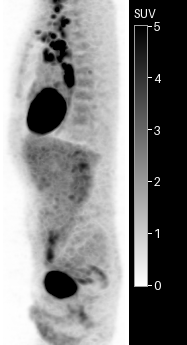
FDG PET of the trunk, maximum intensity projection, lateral view, front of the body on the left, shoulders to thighs, in inverted gray scale.
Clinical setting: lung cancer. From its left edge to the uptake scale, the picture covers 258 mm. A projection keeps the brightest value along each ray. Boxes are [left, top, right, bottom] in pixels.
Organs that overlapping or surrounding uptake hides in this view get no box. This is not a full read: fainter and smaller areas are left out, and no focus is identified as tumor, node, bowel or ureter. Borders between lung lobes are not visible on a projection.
| Structure | Location | Uptake |
|---|---|---|
| heart | [23, 77, 73, 140] | peak above SUV 5, the top of the scale |
| liver | [20, 134, 100, 209] | projected value about SUV 2.5 |
| urinary bladder | [42, 269, 78, 300] | peak above SUV 5, the top of the scale |
| kidney region | [60, 149, 94, 213] | peak SUV 4.6 in this picture |
Increased uptake at the level of the chest covers [52, 38, 72, 74] (peak above SUV 5, the top of the scale). A focus of increased uptake lies at the level of the lower neck or upper chest, at [63, 17, 70, 24]; peak above SUV 5, the top of the scale. Focal uptake at the level of the lower neck, at [53, 3, 61, 12]: peak above SUV 5, the top of the scale. A focus of increased uptake lies at the level of the chest, at [52, 14, 66, 39]; peak above SUV 5, the top of the scale. There is a focus of increased uptake at the level of the chest (peak above SUV 5, the top of the scale), at [42, 47, 57, 66]. A focus of increased uptake lies at the level of the lower neck, at [51, 0, 57, 4]; peak above SUV 5, the top of the scale.
Further areas of uptake project over the abdomen or pelvis at [47, 248, 53, 260] and [49, 236, 57, 245]; brightest of these: peak SUV 4.7 in this picture.